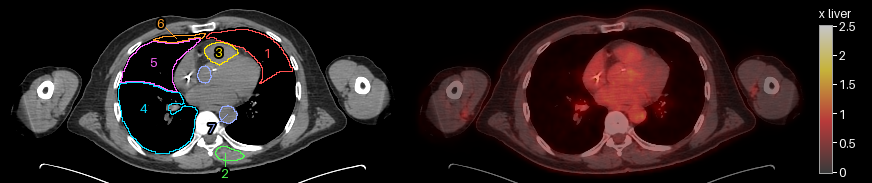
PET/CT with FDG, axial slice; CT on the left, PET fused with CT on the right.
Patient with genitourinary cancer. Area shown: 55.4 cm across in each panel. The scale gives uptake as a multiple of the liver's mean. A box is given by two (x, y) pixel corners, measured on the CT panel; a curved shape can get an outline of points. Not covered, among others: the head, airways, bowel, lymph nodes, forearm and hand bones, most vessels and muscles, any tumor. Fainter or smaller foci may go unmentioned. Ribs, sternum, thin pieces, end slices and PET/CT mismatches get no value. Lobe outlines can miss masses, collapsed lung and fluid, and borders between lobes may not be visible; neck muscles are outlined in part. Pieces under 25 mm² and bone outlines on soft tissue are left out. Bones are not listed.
The slice passes through the chest.
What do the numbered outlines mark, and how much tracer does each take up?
1: left upper lobe, mean uptake 0.1 times the liver's
2: left deep back muscles, mean uptake 0.3 times the liver's
3: right ventricle, mean uptake 0.8 times the liver's
4: right lower lobe, mean uptake 0.2 times the liver's
5: right middle lobe, mean uptake 0.2 times the liver's
6: right upper lobe
7: aorta, mean uptake 0.9 times the liver's
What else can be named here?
Left lower lobe: (226, 72)-(294, 144); mean uptake 0.2 times the liver's
Myocardium: outline (238, 54) (253, 56) (261, 66) (260, 81) (249, 96) (241, 96) (238, 91) (250, 84) (253, 73) (251, 66) (242, 62) (231, 70) (220, 67); mean uptake 0.6 times the liver's
Left atrium: (187, 82)-(235, 106); mean uptake 0.9 times the liver's
Right atrium: (173, 52)-(196, 89); mean uptake 0.8 times the liver's
Left ventricle: (217, 63)-(252, 90); mean uptake 0.7 times the liver's
Right deep back muscles: (183, 148)-(208, 164); mean uptake 0.3 times the liver's